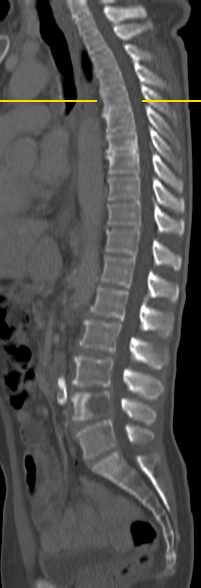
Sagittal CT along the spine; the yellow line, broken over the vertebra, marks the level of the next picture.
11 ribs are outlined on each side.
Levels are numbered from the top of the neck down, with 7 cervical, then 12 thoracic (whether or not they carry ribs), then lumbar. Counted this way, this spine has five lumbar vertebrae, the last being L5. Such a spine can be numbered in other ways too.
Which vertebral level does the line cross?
The line runs through the body of T5.
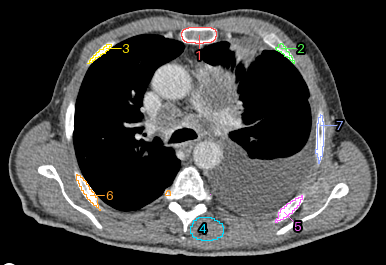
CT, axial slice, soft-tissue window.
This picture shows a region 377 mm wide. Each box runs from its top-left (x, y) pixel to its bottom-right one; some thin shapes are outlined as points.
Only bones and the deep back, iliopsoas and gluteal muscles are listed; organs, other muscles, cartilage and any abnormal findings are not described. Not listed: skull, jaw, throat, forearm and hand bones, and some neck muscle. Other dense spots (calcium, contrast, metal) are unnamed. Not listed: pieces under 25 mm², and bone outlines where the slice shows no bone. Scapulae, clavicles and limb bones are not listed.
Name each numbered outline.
1: sternum
2: left 3rd rib
3: right 3rd rib
4: left deep back muscles
5: left 5th rib
6: right 5th rib
7: left 4th rib
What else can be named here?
T5 vertebra: (171, 168) to (204, 199) and outline (170, 205) (177, 206) (185, 212) (201, 208) (204, 208) (204, 211) (194, 216) (187, 223) (184, 230) (184, 223) (177, 213) (170, 210) (168, 207)
Right 4th rib: (66, 104) to (74, 139)
Right deep back muscles: (147, 214) to (180, 236)